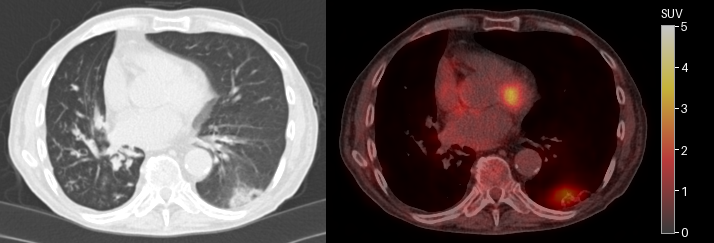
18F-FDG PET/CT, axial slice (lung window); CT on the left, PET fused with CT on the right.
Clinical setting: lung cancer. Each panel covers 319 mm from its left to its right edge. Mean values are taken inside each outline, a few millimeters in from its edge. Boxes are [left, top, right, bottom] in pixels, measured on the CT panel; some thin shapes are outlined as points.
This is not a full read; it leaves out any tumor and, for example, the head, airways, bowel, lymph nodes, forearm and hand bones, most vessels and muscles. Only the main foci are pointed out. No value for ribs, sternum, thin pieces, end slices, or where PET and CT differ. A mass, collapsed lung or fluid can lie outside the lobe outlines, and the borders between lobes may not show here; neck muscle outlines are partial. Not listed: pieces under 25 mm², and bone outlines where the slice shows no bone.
Chest.
Left lower lobe, [192, 113, 287, 207], SUVmean 0.4. Right lower lobe, [46, 118, 144, 211] and [94, 138, 108, 152], SUVmean 0.2. The right middle lobe is at [45, 30, 116, 139], SUVmean 0.2. Left upper lobe, [145, 30, 288, 122], SUVmean 0.2. Myocardium, [163, 73, 210, 114], SUVmean 1.5. Left atrium, [119, 103, 181, 145], SUVmean 0.9. Right atrium, [105, 69, 127, 109], SUVmean 1.2. The left ventricle is at [162, 87, 170, 100]. Right ventricle [132, 50, 184, 80]: SUVmean 0.5. The aorta is at [128, 78, 159, 106] and [185, 147, 211, 176], SUVmean 0.8. The left deep back muscles are at [171, 209, 205, 226], SUVmean 0.5. The right deep back muscles are at [131, 210, 161, 226], SUVmean 0.6. The right scapula is at [23, 151, 36, 166]. The sternum is at [152, 17, 188, 30]. Vertebrae (parts of two levels) [136, 157, 198, 216] and [162, 209, 168, 223]: SUVmean 1.1. Right ribs at [42, 66, 54, 86] and [35, 104, 44, 126] and [37, 140, 45, 160] and [45, 170, 58, 194] and outline 144,187 148,190 147,195 128,216 107,222 92,222 83,216 111,214 124,209 137,198. The left ribs are at [271, 52, 285, 68] and [286, 87, 293, 103] and [288, 121, 293, 139] and [271, 160, 284, 188] and outline 186,183 196,197 208,206 244,214 235,219 209,216 185,195 183,187.